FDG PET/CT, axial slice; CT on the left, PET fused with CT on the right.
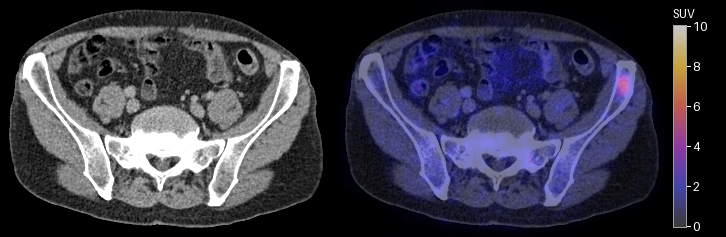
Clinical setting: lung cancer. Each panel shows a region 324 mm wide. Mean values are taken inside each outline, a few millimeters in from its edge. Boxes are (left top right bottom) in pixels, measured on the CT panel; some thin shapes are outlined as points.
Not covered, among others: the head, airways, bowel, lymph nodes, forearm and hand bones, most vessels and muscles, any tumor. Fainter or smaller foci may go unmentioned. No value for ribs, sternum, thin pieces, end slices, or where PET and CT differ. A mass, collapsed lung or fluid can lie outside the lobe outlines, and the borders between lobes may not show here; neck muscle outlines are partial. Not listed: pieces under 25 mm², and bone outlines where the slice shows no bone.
The slice passes through the pelvis.
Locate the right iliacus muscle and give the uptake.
Outline 54,81 60,84 67,97 99,124 99,128 78,122 61,105 55,94; mean SUV 1.0.
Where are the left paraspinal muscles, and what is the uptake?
At (164 178 203 206); mean SUV 0.8.
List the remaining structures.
Left gluteus maximus: (235 170 273 200); mean SUV 0.7
Left iliopsoas muscle: (208 77 277 134); mean SUV 1.2
Right psoas muscle: (95 86 123 119); mean SUV 1.1
Right iliac bone: outline 38,52 45,55 57,102 72,120 99,135 113,177 110,199 104,199 84,174 86,164 77,140 23,74 26,58; mean SUV 1.5
Right paraspinal muscles: (117 173 153 205); mean SUV 0.8
Right gluteus maximus: (54 164 88 194); mean SUV 1.0
Left iliac artery: (206 90 214 99)
Right iliac vein: (126 98 139 112)
Left iliac bone: outline 285,60 299,63 293,100 251,141 237,167 236,183 222,203 209,205 209,184 229,138 250,132 268,114 280,82 280,64; mean SUV 1.6 outside the focus
Right iliac artery: (124 86 134 96)
Sacrum: (104 129 223 189); mean SUV 1.6
Right gluteus medius: outline 21,84 30,87 76,144 82,157 80,165 61,159 40,142 27,116; mean SUV 1.0
Left iliac vein: (191 103 205 117)
Left gluteus medius: outline 301,87 308,93 307,112 288,148 262,168 244,171 249,152 294,105; mean SUV 1.0
Focal uptake in the left iliac bone, at (283 79 290 91): SUV up to 5.2 here.